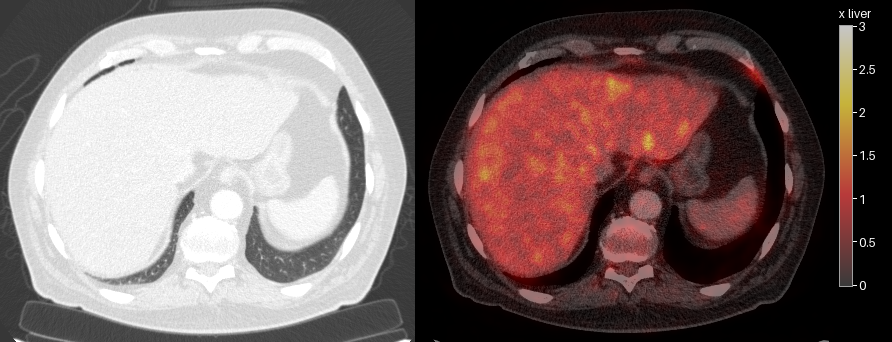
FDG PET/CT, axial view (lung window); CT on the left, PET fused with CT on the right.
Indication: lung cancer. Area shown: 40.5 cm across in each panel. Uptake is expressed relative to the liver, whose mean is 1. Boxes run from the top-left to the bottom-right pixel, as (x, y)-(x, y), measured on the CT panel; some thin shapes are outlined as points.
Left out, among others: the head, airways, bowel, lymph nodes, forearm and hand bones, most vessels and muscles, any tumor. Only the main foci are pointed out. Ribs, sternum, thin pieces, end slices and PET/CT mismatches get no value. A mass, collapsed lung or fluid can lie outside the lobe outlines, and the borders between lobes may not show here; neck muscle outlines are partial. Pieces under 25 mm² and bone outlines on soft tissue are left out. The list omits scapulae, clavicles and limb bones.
Lower chest and upper abdomen.
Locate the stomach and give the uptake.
At (249, 131)-(291, 194); mean uptake 0.2 times the liver's.
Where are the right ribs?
At (51, 94)-(65, 125) and (35, 160)-(42, 193) and (49, 224)-(65, 256) and (100, 289)-(131, 302).
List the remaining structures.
Left ribs: (312, 49)-(333, 66) and (355, 101)-(368, 131) and (366, 163)-(373, 191) and (342, 223)-(359, 257) and (283, 283)-(310, 294)
Left deep back muscles: (215, 281)-(276, 303); mean uptake 0.2 times the liver's
Inferior vena cava: (172, 160)-(194, 182); mean uptake 0.5 times the liver's
Right deep back muscles: (146, 281)-(205, 305); mean uptake 0.2 times the liver's
Left upper lobe: (337, 86)-(364, 146); mean uptake 0.0 times the liver's
Vertebrae (parts of two levels): (188, 217)-(236, 237) and (186, 252)-(222, 260) and (220, 264)-(231, 271) and outline (229, 268) (233, 268) (233, 274) (218, 280) (211, 291) (206, 288) (204, 283) (192, 279) (186, 274) (191, 271) (210, 278)
Liver: (46, 65)-(297, 276); here 1.0 times the whole liver's mean
Right middle lobe: (86, 66)-(113, 82) and (120, 60)-(133, 63)
Aorta: (211, 189)-(242, 219); mean uptake 0.5 times the liver's
Right lower lobe: outline (191, 191) (193, 206) (177, 229) (173, 260) (164, 273) (145, 283) (112, 285) (98, 279) (127, 277) (151, 266) (171, 242) (178, 206)
Left lower lobe: outline (348, 143) (364, 147) (365, 190) (356, 220) (333, 259) (321, 270) (290, 282) (277, 282) (258, 273) (245, 254) (246, 234) (254, 207) (262, 236) (280, 251) (299, 251) (330, 235) (342, 220) (348, 205) (351, 173); mean uptake 0.1 times the liver's
Spleen: (266, 175)-(339, 240); mean uptake 0.5 times the liver's